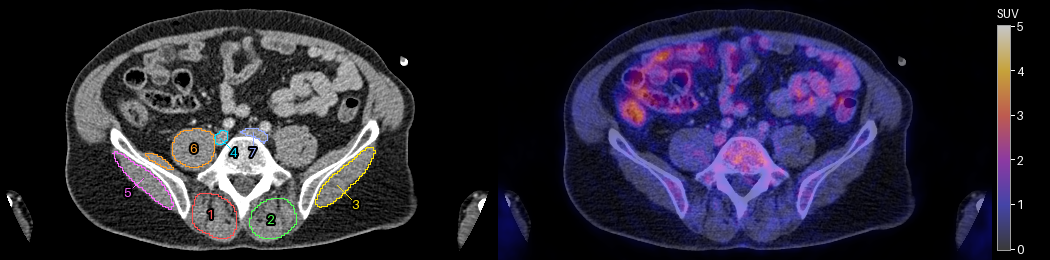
[18F]FDG PET/CT, axial view; left: CT; right: fused PET/CT.
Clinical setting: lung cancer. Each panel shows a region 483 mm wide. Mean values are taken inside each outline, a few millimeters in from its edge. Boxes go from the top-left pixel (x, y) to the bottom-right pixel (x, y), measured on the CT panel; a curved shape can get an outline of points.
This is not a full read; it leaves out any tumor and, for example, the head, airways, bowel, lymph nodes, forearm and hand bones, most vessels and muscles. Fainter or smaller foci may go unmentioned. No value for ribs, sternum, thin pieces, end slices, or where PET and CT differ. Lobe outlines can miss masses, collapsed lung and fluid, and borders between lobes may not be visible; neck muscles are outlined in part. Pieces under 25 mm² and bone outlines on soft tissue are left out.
Level of the iliac crests.
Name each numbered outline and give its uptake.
1: right paraspinal muscles, mean SUV 0.7
2: left paraspinal muscles, mean SUV 0.7
3: left gluteus medius, mean SUV 0.5
4: right common iliac vein
5: right gluteus medius, mean SUV 0.5
6: right psoas and iliacus, mean SUV 1.0
7: left iliac vein
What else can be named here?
Left iliac artery: (260, 121) to (270, 130)
Right iliac artery: (223, 117) to (233, 129)
Left psoas muscle: (272, 127) to (313, 164); mean SUV 0.7
Left iliacus muscle: (308, 154) to (333, 172)
Left iliac bone: outline (371, 119) (378, 125) (375, 140) (325, 177) (314, 194) (307, 217) (303, 218) (299, 209) (303, 182) (339, 161) (354, 146); mean SUV 1.2
Right iliac bone: outline (112, 128) (116, 128) (140, 156) (181, 179) (190, 204) (184, 218) (168, 187) (151, 170) (114, 146); mean SUV 1.2
Vertebra: outline (234, 137) (253, 137) (268, 151) (274, 163) (290, 174) (279, 184) (272, 180) (267, 190) (249, 200) (242, 217) (231, 194) (220, 189) (218, 180) (211, 184) (199, 180) (199, 174) (214, 164); mean SUV 1.9